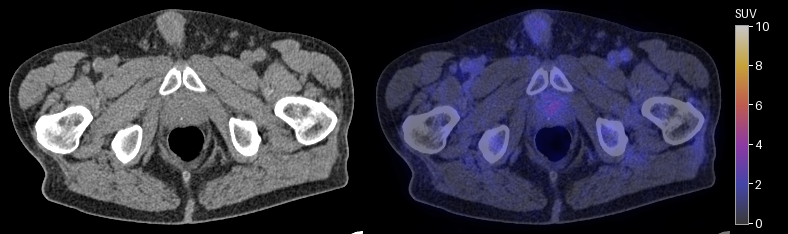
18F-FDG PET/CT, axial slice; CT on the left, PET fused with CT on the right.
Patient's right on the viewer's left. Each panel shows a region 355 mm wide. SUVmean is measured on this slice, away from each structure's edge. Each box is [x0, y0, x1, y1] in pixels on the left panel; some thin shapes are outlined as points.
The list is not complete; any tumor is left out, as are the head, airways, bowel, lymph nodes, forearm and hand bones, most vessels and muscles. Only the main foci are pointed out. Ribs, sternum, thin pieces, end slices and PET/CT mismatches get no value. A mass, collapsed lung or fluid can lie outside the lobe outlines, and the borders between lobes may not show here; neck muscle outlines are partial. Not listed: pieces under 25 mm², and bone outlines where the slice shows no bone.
Pelvic level.
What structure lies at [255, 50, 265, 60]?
Left femoral artery.
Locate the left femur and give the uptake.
At [274, 96, 336, 144]; SUVmean 0.7.
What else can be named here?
Left pubic body: [183, 67, 204, 92]; SUVmean 1.6
Right gluteus maximus: [60, 161, 173, 209]; SUVmean 0.7
Left gluteus maximus: [203, 145, 334, 207]; SUVmean 0.7
Left iliopsoas: [266, 64, 298, 90]; SUVmean 0.8
Right ischium: [112, 125, 142, 163]; SUVmean 1.5
Right pubic body: [160, 67, 181, 95]; SUVmean 1.3
Right femur: [35, 105, 92, 153]; SUVmean 0.7
Right iliopsoas: [66, 78, 93, 101]; SUVmean 0.9
Left ischium: [229, 118, 259, 155]; SUVmean 1.6
Right femoral artery: [94, 59, 102, 66]